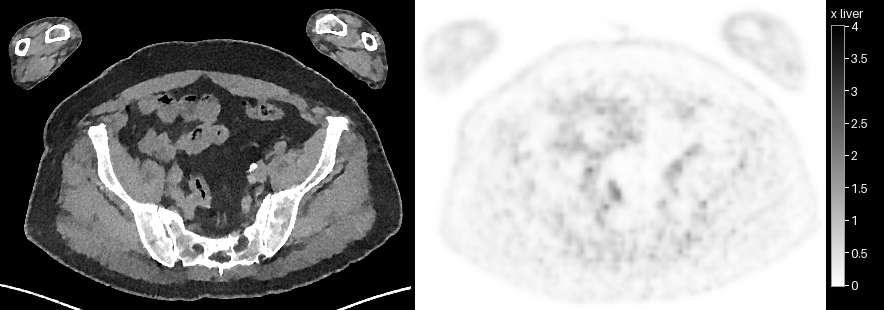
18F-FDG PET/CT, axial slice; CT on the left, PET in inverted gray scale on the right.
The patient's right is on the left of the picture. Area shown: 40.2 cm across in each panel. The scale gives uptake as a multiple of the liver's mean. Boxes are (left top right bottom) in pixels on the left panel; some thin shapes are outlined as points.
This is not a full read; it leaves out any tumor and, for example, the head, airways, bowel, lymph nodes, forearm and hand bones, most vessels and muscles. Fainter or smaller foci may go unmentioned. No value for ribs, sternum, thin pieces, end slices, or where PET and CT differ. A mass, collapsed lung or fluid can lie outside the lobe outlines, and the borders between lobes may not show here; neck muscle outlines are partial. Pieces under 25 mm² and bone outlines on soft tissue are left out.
Pelvis.
On this slice:
Left iliac artery: (275 143 285 151)
Right iliac artery: (166 164 182 189)
Left iliac vein: (254 164 267 183)
Right iliac vein: (171 187 184 200)
Left deep back muscles: (231 267 250 277)
Right deep back muscles: (188 264 216 279); mean uptake 0.3 times the liver's
Left gluteus maximus: outline 360,210 370,212 370,225 354,239 321,259 282,274 265,274 266,267; mean uptake 0.2 times the liver's
Right gluteus maximus: outline 60,216 67,216 104,236 138,260 168,270 174,279 154,282 140,279 80,251 58,229; mean uptake 0.2 times the liver's
Left gluteus medius: outline 355,144 361,144 364,149 364,194 358,202 334,215 324,225 302,237 295,237 295,229 315,196 345,172; mean uptake 0.2 times the liver's
Right gluteus medius: outline 68,155 76,155 90,185 134,227 139,238 137,245 121,242 94,223 77,219 63,206 61,176 63,161; mean uptake 0.2 times the liver's
Left gluteus minimus: outline 343,132 351,136 350,151 344,166 338,175 309,194 334,166 337,144; mean uptake 0.3 times the liver's
Right gluteus minimus: outline 85,143 91,147 94,168 100,180 124,204 125,209 115,205 89,182 80,158 80,147; mean uptake 0.3 times the liver's
Left iliopsoas: (268 124 327 189); mean uptake 0.2 times the liver's
Right iliopsoas: (109 143 165 202); mean uptake 0.2 times the liver's
Left ilium: outline 329,117 346,120 346,128 341,131 335,146 331,171 301,197 294,225 285,243 272,256 267,256 264,229 269,219 270,198 300,183 315,167 327,139; mean uptake 0.5 times the liver's
Right ilium: outline 98,125 103,125 112,170 123,187 138,200 157,208 160,223 171,240 172,265 158,262 147,251 132,209 101,180 97,151 89,136 90,126; mean uptake 0.5 times the liver's
Sacrum: outline 264,201 268,203 268,211 261,232 263,253 258,262 238,263 224,270 222,276 217,268 200,263 183,266 158,213 165,209 179,217 183,230 197,240 191,243 193,254 203,253 201,238 234,240 232,248 238,254 249,248 252,240 249,231 258,219; mean uptake 0.5 times the liver's